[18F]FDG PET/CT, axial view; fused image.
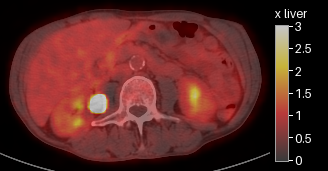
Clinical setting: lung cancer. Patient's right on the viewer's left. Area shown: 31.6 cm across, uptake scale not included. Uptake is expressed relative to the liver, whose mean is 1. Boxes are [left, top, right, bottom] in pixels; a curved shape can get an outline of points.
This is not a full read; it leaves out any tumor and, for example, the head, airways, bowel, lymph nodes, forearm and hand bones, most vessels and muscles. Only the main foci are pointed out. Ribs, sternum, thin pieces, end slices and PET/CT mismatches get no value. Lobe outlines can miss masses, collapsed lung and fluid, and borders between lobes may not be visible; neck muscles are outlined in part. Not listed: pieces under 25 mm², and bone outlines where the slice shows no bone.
Abdominal level.
The left kidney is at [179, 80, 212, 117], mean uptake 1.4 times the liver's. The right kidney is at [51, 90, 92, 135], mean uptake 1.3 times the liver's. Liver, [26, 17, 128, 125] and [139, 22, 147, 25], here 1.0 times the whole liver's mean. Stomach, [130, 24, 174, 46], mean uptake 0.6 times the liver's. The aorta is at [129, 55, 144, 70]. Inferior vena cava: [111, 63, 128, 79]. The left deep back muscles are at [146, 123, 196, 154], mean uptake 0.4 times the liver's. Right deep back muscles [75, 128, 137, 157]: mean uptake 0.5 times the liver's. The left psoas is at [159, 78, 174, 110], mean uptake 0.3 times the liver's. Right psoas, [101, 85, 113, 112], mean uptake 0.8 times the liver's. The vertebra is at outline 133,77 149,80 155,92 155,109 160,114 178,120 153,117 141,123 141,132 134,119 128,119 121,125 113,122 92,125 92,122 118,110 121,89, mean uptake 0.8 times the liver's.
Increased uptake in or close to the left kidney lies at [191, 89, 197, 101]; peak uptake 2.5 times the liver's mean. Increased uptake in or close to the right kidney lies at [88, 94, 106, 112]; peak above 3 times the liver's mean, the top of the scale.